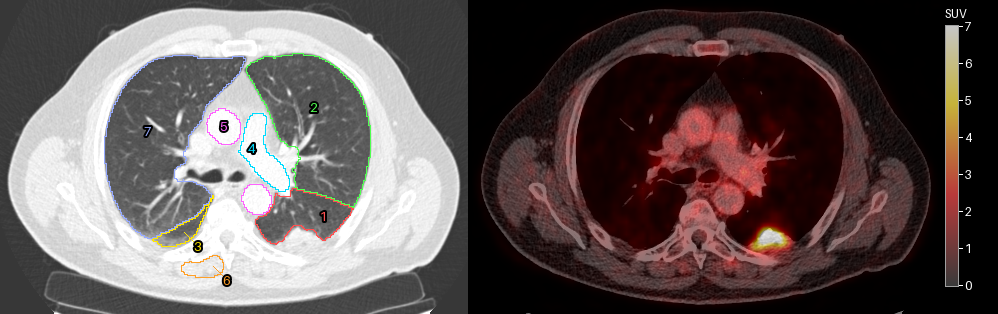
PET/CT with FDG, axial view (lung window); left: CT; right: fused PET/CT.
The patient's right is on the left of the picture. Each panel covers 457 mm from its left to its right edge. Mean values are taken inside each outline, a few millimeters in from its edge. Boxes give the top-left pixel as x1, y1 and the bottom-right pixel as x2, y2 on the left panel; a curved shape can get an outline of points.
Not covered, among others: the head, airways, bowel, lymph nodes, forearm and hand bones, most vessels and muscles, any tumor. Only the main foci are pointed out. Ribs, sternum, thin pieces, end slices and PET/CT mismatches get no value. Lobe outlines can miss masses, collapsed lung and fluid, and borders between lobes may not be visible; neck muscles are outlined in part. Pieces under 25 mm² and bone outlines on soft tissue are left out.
The slice passes through the chest.
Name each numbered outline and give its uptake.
1: lower lobe of the left lung, mean SUV 0.7
2: upper lobe of the left lung, mean SUV 0.5
3: lower lobe of the right lung
4: pulmonary artery, mean SUV 1.8
5: aorta, mean SUV 1.8
6: right paraspinal muscles, mean SUV 1.0
7: upper lobe of the right lung, mean SUV 0.5
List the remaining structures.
Left paraspinal muscles: x1=234 y1=255 x2=276 y2=277; mean SUV 1.0
Left scapula: outline 408,191 412,191 415,195 409,209 397,214 382,233 358,247 363,239 375,235 384,227 385,221 398,210 397,203 402,195; mean SUV 1.1
Right scapula: outline 60,183 68,183 72,186 78,208 94,227 107,236 110,245 83,220 75,205 57,190 57,185
Sternum: x1=220 y1=40 x2=256 y2=55
Vertebrae (parts of two levels): x1=209 y1=199 x2=245 y2=223 and x1=192 y1=229 x2=223 y2=261 and outline 232,229 240,230 240,238 260,253 259,260 249,257 239,249 230,248 230,244 235,240 235,232 and x1=221 y1=253 x2=233 y2=266; mean SUV 1.5
Right ribs: outline 121,76 122,80 109,101 103,130 104,197 95,169 95,136 104,102 and x1=117 y1=224 x2=142 y2=249 and outline 205,225 209,230 208,238 185,260 162,258 163,254 179,249 196,239
Left ribs: outline 327,55 342,62 360,76 368,98 364,98 355,81 and outline 367,195 370,195 370,198 353,231 342,243 335,246 340,240 343,225 and outline 248,223 252,225 254,235 265,244 302,261 284,263 263,256 244,235
There is a focus of increased uptake in the chest, left of the midline, next to the lower lobe of the left lung and a left rib (peak above the display maximum of SUV 7), at x1=280 y1=227 x2=315 y2=250.